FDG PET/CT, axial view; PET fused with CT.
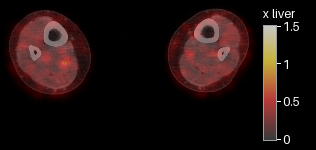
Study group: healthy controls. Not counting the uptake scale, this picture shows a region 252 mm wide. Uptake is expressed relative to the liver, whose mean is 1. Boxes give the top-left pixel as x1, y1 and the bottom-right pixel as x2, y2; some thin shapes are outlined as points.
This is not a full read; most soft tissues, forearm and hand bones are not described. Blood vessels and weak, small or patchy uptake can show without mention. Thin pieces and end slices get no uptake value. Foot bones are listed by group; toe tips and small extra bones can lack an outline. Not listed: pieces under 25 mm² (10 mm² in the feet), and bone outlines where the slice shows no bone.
The slice passes through the lower legs.
[{"structure": "left fibula", "location": "x1=217 y1=47 x2=229 y2=60"}, {"structure": "right fibula", "location": "x1=29 y1=45 x2=40 y2=60"}, {"structure": "left tibia", "location": "x1=194 y1=18 x2=219 y2=43", "uptake": "mean uptake 0.1 times the liver's"}, {"structure": "right tibia", "location": "x1=43 y1=21 x2=67 y2=46", "uptake": "mean uptake 0.1 times the liver's"}]